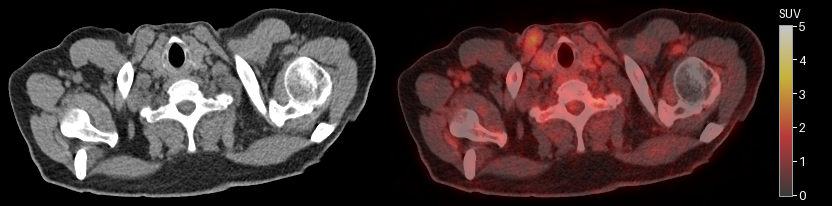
18F-FDG PET/CT, transverse slice; left: CT; right: fused PET/CT.
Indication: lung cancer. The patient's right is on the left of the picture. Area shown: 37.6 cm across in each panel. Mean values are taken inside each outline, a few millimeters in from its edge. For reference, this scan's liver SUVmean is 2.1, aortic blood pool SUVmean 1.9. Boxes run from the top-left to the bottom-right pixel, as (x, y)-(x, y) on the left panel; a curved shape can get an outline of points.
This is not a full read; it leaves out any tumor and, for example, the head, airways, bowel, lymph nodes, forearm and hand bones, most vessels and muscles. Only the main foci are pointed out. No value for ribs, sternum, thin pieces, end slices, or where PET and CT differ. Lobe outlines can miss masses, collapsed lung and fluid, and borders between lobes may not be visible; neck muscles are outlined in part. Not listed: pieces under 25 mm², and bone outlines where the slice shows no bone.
Level of the lower cervical spine.
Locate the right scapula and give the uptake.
Outline (83, 113) (95, 128) (114, 131) (117, 139) (113, 146) (104, 141) (86, 145) (85, 173) (79, 178) (74, 160) (82, 143) (77, 138) (66, 136) (61, 123) (78, 119); SUVmean 0.9.
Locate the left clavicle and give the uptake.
Outline (236, 57) (241, 58) (252, 71) (271, 122) (258, 110) (249, 95) (238, 72); SUVmean 0.8.
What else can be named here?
Right rib: (141, 108)-(148, 115)
Left rib: (219, 95)-(231, 104)
Right humerus: (62, 105)-(86, 120)
Vertebrae (parts of two levels): (167, 80)-(197, 96) and outline (198, 91) (204, 99) (219, 100) (226, 107) (207, 110) (197, 119) (191, 131) (194, 149) (190, 150) (189, 133) (179, 119) (164, 116) (147, 121) (147, 114) (168, 105) (170, 99) (179, 99) (174, 103) (177, 112) (189, 116) (197, 109) (197, 103) (190, 97); SUVmean 1.6
Right clavicle: (118, 63)-(132, 100); SUVmean 1.2
Right thyroid lobe: (154, 52)-(162, 71)
Left scapula: (269, 98)-(312, 126) and (312, 123)-(334, 141); SUVmean 0.8
Right deep back muscles (part): (155, 120)-(183, 147); SUVmean 0.9
Left thyroid lobe: (194, 49)-(201, 68)
Left deep back muscles (part): (197, 116)-(220, 146); SUVmean 0.9
Left humerus: (284, 57)-(332, 108); SUVmean 0.4